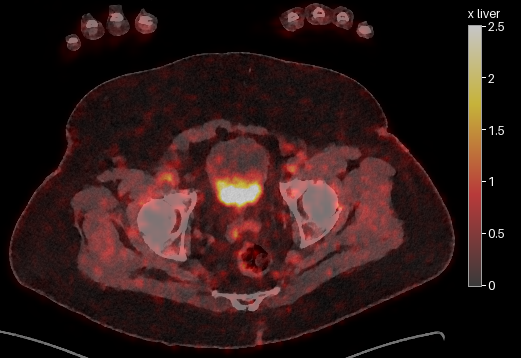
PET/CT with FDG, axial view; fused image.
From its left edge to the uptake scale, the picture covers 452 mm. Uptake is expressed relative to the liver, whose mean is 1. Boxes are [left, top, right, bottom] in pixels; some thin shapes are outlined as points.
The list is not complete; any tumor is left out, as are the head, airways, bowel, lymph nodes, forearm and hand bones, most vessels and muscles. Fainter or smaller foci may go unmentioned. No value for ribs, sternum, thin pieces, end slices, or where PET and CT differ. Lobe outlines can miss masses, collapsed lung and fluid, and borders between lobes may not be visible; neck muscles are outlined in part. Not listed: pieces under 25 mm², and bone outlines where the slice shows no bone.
Pelvis.
| Structure | Location | Uptake |
|---|---|---|
| urinary bladder | [208, 132, 268, 206] | peak above 2.5 times the liver's mean, the top of the scale |
| left external iliac or femoral artery | [296, 152, 306, 161] | - |
| right external iliac or femoral artery | [158, 170, 166, 177] | - |
| left external iliac or femoral vein | [285, 158, 297, 171] | - |
| right external iliac or femoral vein | [167, 169, 178, 184] | - |
| left gluteus maximus | outline 392,221 397,225 398,237 391,248 322,281 297,300 282,300 282,292 293,279 322,261 352,249 | mean uptake 0.3 times the liver's |
| right gluteus maximus | outline 93,256 125,272 194,287 220,302 220,308 204,308 105,283 88,274 87,261 | mean uptake 0.3 times the liver's |
| left gluteus medius | [341, 179, 392, 244] | mean uptake 0.5 times the liver's |
| right gluteus medius | [84, 216, 140, 269] | mean uptake 0.5 times the liver's |
| left gluteus minimus | outline 355,175 360,175 361,180 354,209 345,226 333,235 339,216 346,208 350,181 | - |
| right gluteus minimus | outline 118,218 123,219 132,231 148,245 151,254 139,251 128,240 119,229 | - |
| left iliopsoas | [298, 149, 346, 178] | mean uptake 0.4 times the liver's |
| right iliopsoas | [125, 170, 163, 192] | mean uptake 0.4 times the liver's |
| left ilium and acetabulum | [279, 180, 338, 248] | mean uptake 0.4 times the liver's |
| right ilium and acetabulum | [145, 191, 196, 260] | mean uptake 0.4 times the liver's |
| sacrum | outline 274,287 278,287 279,291 263,297 253,311 249,309 253,300 242,300 245,308 237,309 229,297 213,296 213,292 250,295 | - |
| left femur | [302, 181, 339, 220] | mean uptake 0.2 times the liver's |
| right femur | [136, 197, 176, 237] | mean uptake 0.2 times the liver's |
On PET there is increased uptake at [220, 183, 258, 204], in or next to the urinary bladder (peak above 2.5 times the liver's mean, the top of the scale).